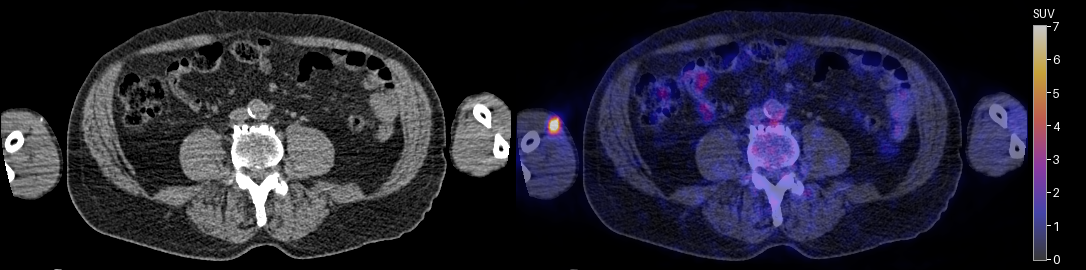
FDG PET/CT, axial slice; left: CT; right: fused PET/CT.
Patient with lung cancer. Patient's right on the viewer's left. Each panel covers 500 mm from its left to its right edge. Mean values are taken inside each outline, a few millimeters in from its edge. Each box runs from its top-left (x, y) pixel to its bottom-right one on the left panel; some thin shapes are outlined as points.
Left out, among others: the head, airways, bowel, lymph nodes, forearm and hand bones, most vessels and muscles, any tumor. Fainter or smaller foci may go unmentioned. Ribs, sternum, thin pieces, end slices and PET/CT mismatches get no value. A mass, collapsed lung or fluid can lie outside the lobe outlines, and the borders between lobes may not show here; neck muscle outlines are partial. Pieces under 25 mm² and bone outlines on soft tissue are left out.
Abdominal level.
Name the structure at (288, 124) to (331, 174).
Left psoas, SUVmean 0.7.
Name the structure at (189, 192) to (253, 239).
Right deep back muscles, SUVmean 0.8.
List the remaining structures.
Aorta: (249, 100) to (267, 117)
Vertebrae (parts of two levels): (231, 124) to (282, 168) and outline (238, 175) (250, 178) (258, 188) (266, 178) (276, 175) (282, 193) (274, 187) (267, 192) (263, 200) (265, 220) (262, 225) (258, 224) (251, 192) (240, 187) and (281, 181) to (287, 194); SUVmean 1.7
Left deep back muscles: (271, 189) to (325, 237); SUVmean 0.8
Inferior vena cava: (232, 108) to (247, 119)
Right psoas: (181, 129) to (222, 177); SUVmean 0.7
There is a focus of increased uptake at the level of the abdomen, 21 cm right of the midline (peak above SUV 7, the top of the scale), at (32, 117) to (43, 132).